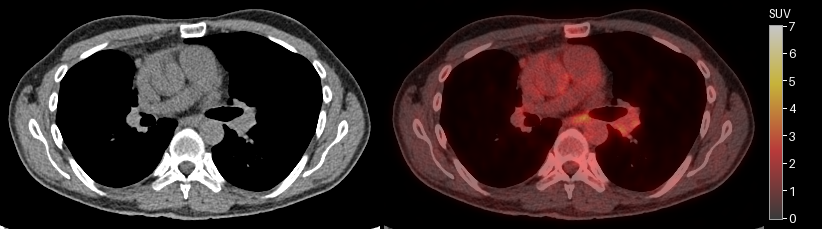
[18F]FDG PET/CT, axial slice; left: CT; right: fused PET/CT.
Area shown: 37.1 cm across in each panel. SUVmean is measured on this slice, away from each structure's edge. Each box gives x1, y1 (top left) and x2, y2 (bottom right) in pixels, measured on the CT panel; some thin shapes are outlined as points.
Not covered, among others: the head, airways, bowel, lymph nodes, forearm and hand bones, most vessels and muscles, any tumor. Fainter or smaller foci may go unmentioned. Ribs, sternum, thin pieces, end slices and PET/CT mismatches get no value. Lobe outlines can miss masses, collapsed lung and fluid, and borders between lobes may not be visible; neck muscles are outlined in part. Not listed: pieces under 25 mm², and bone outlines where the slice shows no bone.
Thoracic level.
The left lower lobe is at x1=212 y1=126 x2=309 y2=190, SUVmean 0.5. The right lower lobe is at x1=56 y1=83 x2=177 y2=187, SUVmean 0.4. Right middle lobe: x1=110 y1=86 x2=136 y2=114. The left upper lobe is at x1=187 y1=32 x2=322 y2=139, SUVmean 0.4. The right upper lobe is at x1=59 y1=49 x2=134 y2=99, SUVmean 0.3. The aorta is at x1=155 y1=68 x2=183 y2=93 and x1=199 y1=120 x2=223 y2=145, SUVmean 1.9. The pulmonary artery is at outline 192,48 206,48 214,55 214,84 180,110 162,116 143,114 135,119 133,112 136,109 165,102 186,87 187,78 179,64 179,54 and x1=236 y1=114 x2=254 y2=131, SUVmean 1.8. Left deep back muscles x1=190 y1=185 x2=228 y2=207: SUVmean 0.9. Right deep back muscles x1=143 y1=185 x2=182 y2=205: SUVmean 0.8. The left scapula is at outline 342,121 347,124 345,134 328,149 322,163 310,173 304,175 306,171 318,164 325,150 335,139 338,126. Right scapula at outline 32,119 37,123 47,143 50,157 68,177 63,175 52,164 44,143 31,133 29,122. Sternum at x1=180 y1=23 x2=205 y2=37. Vertebrae (parts of two levels) at x1=170 y1=129 x2=203 y2=153 and outline 172,152 176,157 197,158 220,190 212,190 198,179 189,178 196,167 191,159 177,163 183,179 175,179 157,190 153,188 153,182 172,168 and x1=181 y1=185 x2=189 y2=198. Right ribs at x1=81 y1=45 x2=105 y2=57 and x1=55 y1=66 x2=66 y2=81 and x1=50 y1=94 x2=57 y2=110 and x1=52 y1=125 x2=61 y2=148 and x1=155 y1=155 x2=169 y2=176 and x1=70 y1=160 x2=105 y2=194. Left ribs: x1=270 y1=37 x2=295 y2=51 and x1=313 y1=62 x2=325 y2=77 and x1=323 y1=88 x2=331 y2=102 and x1=316 y1=112 x2=325 y2=137 and x1=204 y1=154 x2=222 y2=182 and x1=266 y1=157 x2=305 y2=196.